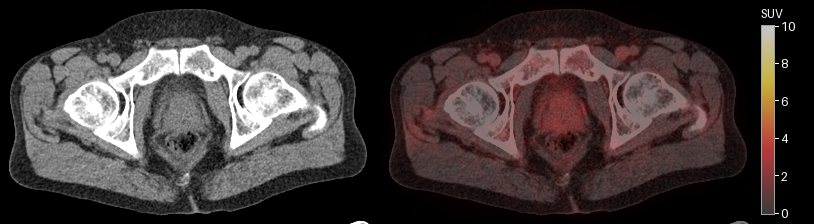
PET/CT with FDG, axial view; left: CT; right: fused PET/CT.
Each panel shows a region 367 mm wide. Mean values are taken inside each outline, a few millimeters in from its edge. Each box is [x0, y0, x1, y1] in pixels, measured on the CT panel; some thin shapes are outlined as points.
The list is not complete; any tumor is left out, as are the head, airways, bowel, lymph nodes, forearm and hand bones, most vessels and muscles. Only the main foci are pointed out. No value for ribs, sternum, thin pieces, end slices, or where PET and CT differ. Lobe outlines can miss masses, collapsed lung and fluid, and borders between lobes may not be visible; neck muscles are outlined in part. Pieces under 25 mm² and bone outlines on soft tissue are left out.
Pelvic level.
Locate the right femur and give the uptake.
At [62, 81, 118, 129]; SUVmean about 0.5.
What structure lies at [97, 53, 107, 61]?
Right femoral artery.
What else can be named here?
Right hip bone: outline 151,48 176,51 178,67 158,80 134,88 133,140 138,151 135,157 94,131 95,127 118,118 126,106 122,91 115,89 109,79 118,78 141,64; SUVmean about 1.1
Left gluteus maximus: [205, 131, 341, 198]; SUVmean about 0.6
Right gluteus minimus: [43, 111, 57, 127]
Left femur: [243, 71, 326, 131]; SUVmean about 0.5
Left iliopsoas: [260, 47, 296, 81]; SUVmean about 0.6
Right gluteus medius: [22, 93, 48, 138]; SUVmean about 1.0
Left femoral artery: [249, 45, 258, 54]
Right gluteus maximus: [29, 141, 170, 200]; SUVmean about 0.5
Right iliopsoas: [66, 56, 99, 77]; SUVmean about 0.7
Right femoral vein: [108, 53, 119, 64]
Left hip bone: outline 199,45 205,45 210,54 226,67 248,73 236,88 236,100 242,107 247,105 270,119 258,134 233,149 229,147 232,115 228,79 222,74 216,80 203,80 198,75 180,70 183,48; SUVmean about 1.1
Left femoral vein: [235, 45, 248, 58]